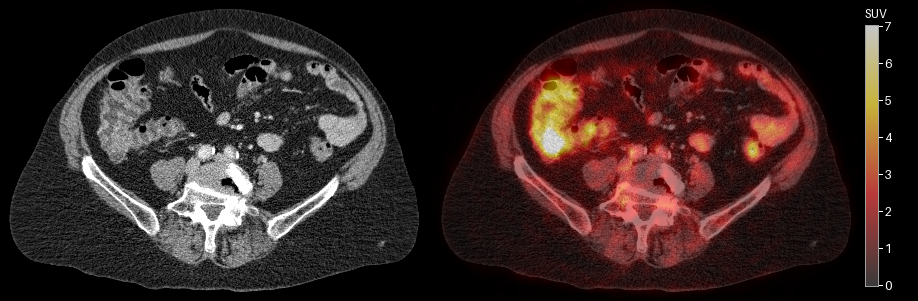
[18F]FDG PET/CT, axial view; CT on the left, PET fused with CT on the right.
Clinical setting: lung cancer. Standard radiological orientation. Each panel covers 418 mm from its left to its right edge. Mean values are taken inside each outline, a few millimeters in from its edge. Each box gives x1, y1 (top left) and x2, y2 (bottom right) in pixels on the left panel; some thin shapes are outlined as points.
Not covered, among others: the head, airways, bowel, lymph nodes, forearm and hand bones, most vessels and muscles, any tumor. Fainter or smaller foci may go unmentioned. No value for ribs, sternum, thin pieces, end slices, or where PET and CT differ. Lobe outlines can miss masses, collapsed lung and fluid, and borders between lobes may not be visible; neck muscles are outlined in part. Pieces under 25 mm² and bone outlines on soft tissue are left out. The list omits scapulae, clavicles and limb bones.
Level of the iliac crests.
The left iliac artery is at x1=224 y1=146 x2=239 y2=159. The right iliac artery is at x1=197 y1=145 x2=213 y2=159. Left iliac vein at x1=215 y1=152 x2=228 y2=162. The right iliac vein is at x1=184 y1=159 x2=199 y2=173. The left deep back muscles are at x1=218 y1=231 x2=267 y2=265, SUVmean 1.3. Right deep back muscles, x1=161 y1=222 x2=203 y2=261, SUVmean 1.4. Right gluteus medius outline 91,182 113,196 128,211 130,218 124,218 101,202 89,190 87,185: SUVmean 1.1. Left psoas x1=257 y1=163 x2=280 y2=198: SUVmean 1.8. Right psoas, x1=152 y1=159 x2=183 y2=190, SUVmean 1.7. Left hip bone, outline 335,174 339,176 339,182 333,195 298,219 279,238 272,239 268,235 269,220 310,199, SUVmean 1.6. The right hip bone is at outline 84,154 90,154 103,175 127,196 153,211 159,225 156,235 151,236 143,230 123,204 86,176 81,168, SUVmean 1.5. Vertebrae (parts of two levels), x1=232 y1=163 x2=251 y2=190 and outline 191,182 210,186 221,194 237,196 243,199 244,205 254,206 257,215 244,213 239,224 234,219 224,219 214,234 213,252 208,252 204,245 206,233 203,225 192,222 190,215 181,215 168,208 169,203 181,198 184,188 and x1=224 y1=220 x2=233 y2=224, SUVmean 2.5.
There is increased uptake outside the named organs at x1=101 y1=80 x2=143 y2=156 and x1=317 y1=143 x2=324 y2=155 (highest among them: peak above SUV 7, the top of the scale). Uptake is also increased at x1=152 y1=124 x2=163 y2=135 (peak SUV 5.5 in this picture).